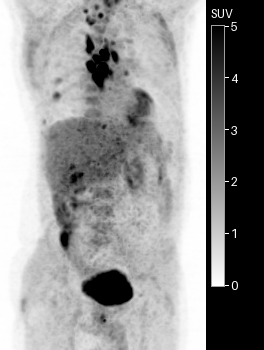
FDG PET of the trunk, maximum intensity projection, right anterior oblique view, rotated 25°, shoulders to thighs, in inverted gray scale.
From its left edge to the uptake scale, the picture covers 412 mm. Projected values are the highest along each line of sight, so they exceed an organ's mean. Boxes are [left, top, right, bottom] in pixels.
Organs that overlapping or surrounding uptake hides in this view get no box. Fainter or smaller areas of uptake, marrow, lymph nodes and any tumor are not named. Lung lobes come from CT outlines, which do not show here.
Organs that stand out:
Heart: [91, 73, 161, 128]; peak above SUV 5, the top of the scale
Left kidney: [117, 158, 151, 201]; peak SUV 4.4 in this picture
Right kidney: [50, 161, 87, 201]; peak above SUV 5, the top of the scale
Urinary bladder: [80, 269, 134, 306]; peak above SUV 5, the top of the scale
Increased uptake in the chest covers [84, 34, 114, 83] (peak above SUV 5, the top of the scale). Focal uptake in the chest, left of the midline, at [110, 49, 120, 63]: peak above SUV 5, the top of the scale. Focal uptake in the lower neck or upper chest, right of the midline, at [96, 12, 104, 20]: peak above SUV 5, the top of the scale. There is a focus of increased uptake in the chest, right of the midline (peak above SUV 5, the top of the scale), at [85, 16, 96, 26]. There is a focus of increased uptake in the lower neck, near the midline (peak SUV 4.3 in this picture), at [103, 0, 120, 8].
Further areas of uptake project over the abdomen or pelvis at [59, 229, 71, 248]; peak above SUV 5, the top of the scale.